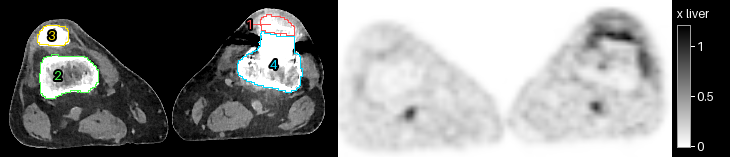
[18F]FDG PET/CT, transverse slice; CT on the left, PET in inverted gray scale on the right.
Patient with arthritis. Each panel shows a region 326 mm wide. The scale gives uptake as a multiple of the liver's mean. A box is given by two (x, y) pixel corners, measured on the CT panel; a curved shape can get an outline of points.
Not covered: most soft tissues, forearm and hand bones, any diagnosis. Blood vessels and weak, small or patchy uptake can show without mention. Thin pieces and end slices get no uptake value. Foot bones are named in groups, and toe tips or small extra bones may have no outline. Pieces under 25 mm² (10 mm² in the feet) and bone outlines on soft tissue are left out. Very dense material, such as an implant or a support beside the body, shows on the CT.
Thigh level.
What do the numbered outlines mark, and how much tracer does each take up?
1: left patella, mean uptake 0.5 times the liver's
2: right femur, mean uptake 0.1 times the liver's
3: right patella, mean uptake 0.2 times the liver's
4: left femur, mean uptake 0.2 times the liver's